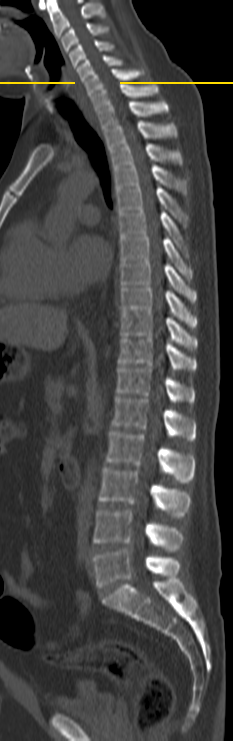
Sagittal CT along the spine; the yellow line, broken over the vertebra, marks the level of the next picture.
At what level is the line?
The slice is at C6.
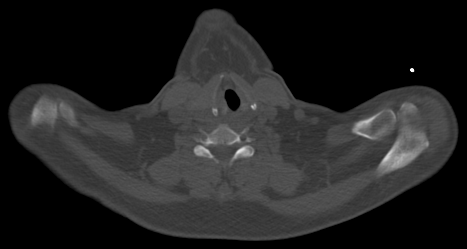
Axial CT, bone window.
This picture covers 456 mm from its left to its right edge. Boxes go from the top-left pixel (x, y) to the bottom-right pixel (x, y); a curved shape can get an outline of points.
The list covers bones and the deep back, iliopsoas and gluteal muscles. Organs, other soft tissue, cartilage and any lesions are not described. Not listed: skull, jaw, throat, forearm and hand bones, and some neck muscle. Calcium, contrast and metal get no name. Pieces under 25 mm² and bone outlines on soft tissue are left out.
[{"structure": "C6 vertebra", "location": "(195, 125) to (248, 145) and (195, 149) to (215, 159) and (246, 137) to (252, 141)"}, {"structure": "part of C7", "location": "(233, 146) to (254, 157) and (195, 145) to (208, 150)"}, {"structure": "left clavicle", "location": "(351, 110) to (395, 139)"}, {"structure": "right clavicle", "location": "(60, 103) to (75, 122)"}, {"structure": "left scapula", "location": "(374, 103) to (426, 176)"}, {"structure": "right scapula", "location": "(31, 98) to (56, 124)"}, {"structure": "left deep back muscles (part)", "location": "(232, 162) to (263, 194)"}, {"structure": "right deep back muscles (part)", "location": "(186, 162) to (217, 191)"}]